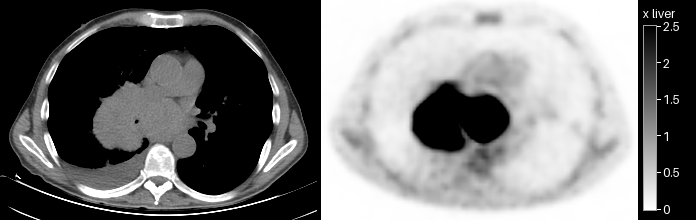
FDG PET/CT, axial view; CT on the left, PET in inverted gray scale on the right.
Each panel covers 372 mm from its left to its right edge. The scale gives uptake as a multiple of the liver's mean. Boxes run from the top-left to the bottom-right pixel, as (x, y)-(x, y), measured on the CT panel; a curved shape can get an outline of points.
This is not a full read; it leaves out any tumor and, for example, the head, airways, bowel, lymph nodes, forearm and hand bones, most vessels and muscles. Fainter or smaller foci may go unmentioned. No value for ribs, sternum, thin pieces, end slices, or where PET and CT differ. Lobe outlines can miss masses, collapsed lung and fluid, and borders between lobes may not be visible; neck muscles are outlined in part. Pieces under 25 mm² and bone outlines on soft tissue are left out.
Thoracic level.
[{"structure": "lower lobe of the left lung", "location": "(177, 120)-(269, 193)", "uptake": "about 0.2 x liver"}, {"structure": "lower lobe of the right lung", "location": "(48, 118)-(133, 168)", "uptake": "about 0.2 x liver"}, {"structure": "upper lobe of the left lung", "location": "(172, 25)-(271, 132)", "uptake": "about 0.2 x liver"}, {"structure": "upper lobe of the right lung", "location": "(48, 27)-(182, 122)", "uptake": "about 0.3 x liver"}, {"structure": "left atrium", "location": "(145, 104)-(178, 133)", "uptake": "above the display maximum of 2.5 x liver"}, {"structure": "aorta", "location": "(151, 55)-(180, 83) and (172, 133)-(196, 158)", "uptake": "about 0.9 x liver"}, {"structure": "pulmonary artery", "location": "(141, 59)-(204, 102) and (208, 123)-(215, 132)", "uptake": "about 0.8 x liver"}, {"structure": "left paraspinal muscles", "location": "(161, 192)-(189, 206)", "uptake": "about 0.6 x liver"}, {"structure": "right paraspinal muscles", "location": "(128, 190)-(152, 204)", "uptake": "about 0.6 x liver"}, {"structure": "left scapula", "location": "outline (292, 140) (296, 141) (293, 148) (269, 169) (264, 171) (277, 152)"}, {"structure": "right scapula", "location": "outline (20, 135) (28, 137) (41, 151) (51, 166) (47, 165) (35, 153) (29, 150) (21, 141)"}, {"structure": "sternum", "location": "(151, 14)-(181, 27)"}, {"structure": "vertebrae (parts of two levels)", "location": "(144, 146)-(173, 178) and (146, 181)-(154, 187) and (158, 182)-(170, 188) and (144, 185)-(170, 199)"}, {"structure": "right ribs", "location": "(67, 35)-(85, 51) and (46, 64)-(57, 82) and (41, 100)-(48, 119) and (44, 134)-(57, 164) and outline (142, 172) (145, 176) (143, 182) (121, 195) (94, 196) (79, 188) (82, 186) (96, 191) (111, 191) (137, 180)"}, {"structure": "left ribs", "location": "(246, 40)-(260, 55) and (269, 76)-(277, 94) and (272, 106)-(279, 124) and (258, 140)-(270, 170) and outline (175, 175) (183, 186) (192, 191) (207, 196) (229, 194) (230, 197) (216, 201) (197, 198) (180, 189) (173, 182) (172, 178)"}]
Increased uptake in the chest, right of the midline, next to the upper lobe of the right lung and the lower lobe of the right lung covers (91, 81)-(171, 153) (peak above the display maximum of 2.5 x liver). A focus of increased uptake lies in the chest, left of the midline, next to the aorta, at (175, 112)-(189, 138); peak above the display maximum of 2.5 x liver.